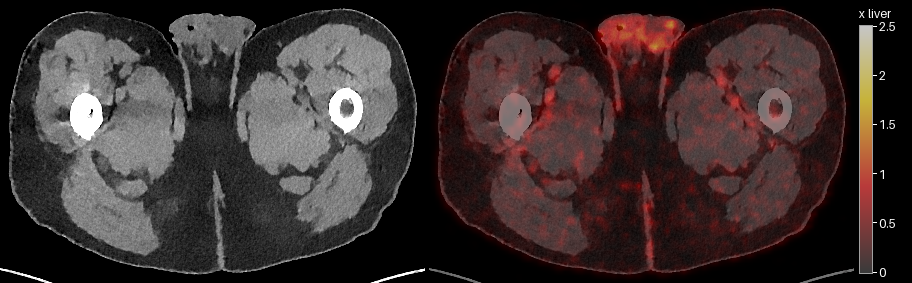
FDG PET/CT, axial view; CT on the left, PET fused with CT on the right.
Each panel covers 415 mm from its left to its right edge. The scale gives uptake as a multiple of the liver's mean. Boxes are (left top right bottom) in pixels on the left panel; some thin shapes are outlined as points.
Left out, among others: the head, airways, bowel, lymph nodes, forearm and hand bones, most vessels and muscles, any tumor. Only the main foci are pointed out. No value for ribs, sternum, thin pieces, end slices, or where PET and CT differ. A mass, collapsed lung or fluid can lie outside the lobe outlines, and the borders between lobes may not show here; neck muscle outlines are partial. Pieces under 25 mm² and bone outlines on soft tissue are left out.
Level of the upper thighs, below the pelvic bones.
On this slice:
Left gluteus maximus: (304 149 366 220); mean uptake 0.2 times the liver's
Right gluteus maximus: (67 159 152 248); mean uptake 0.2 times the liver's
Left femur: (329 86 363 131); mean uptake 0.2 times the liver's
Right femur: (69 91 102 139); mean uptake 0.2 times the liver's